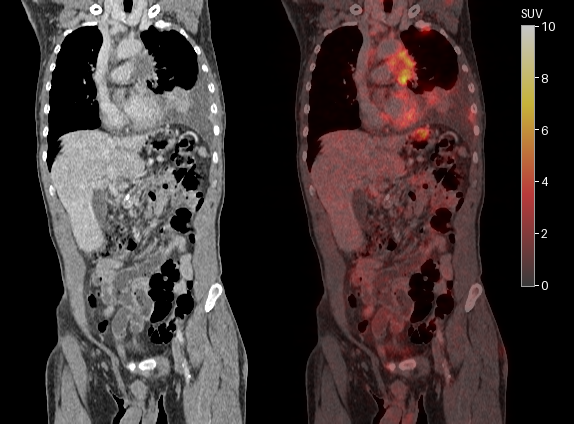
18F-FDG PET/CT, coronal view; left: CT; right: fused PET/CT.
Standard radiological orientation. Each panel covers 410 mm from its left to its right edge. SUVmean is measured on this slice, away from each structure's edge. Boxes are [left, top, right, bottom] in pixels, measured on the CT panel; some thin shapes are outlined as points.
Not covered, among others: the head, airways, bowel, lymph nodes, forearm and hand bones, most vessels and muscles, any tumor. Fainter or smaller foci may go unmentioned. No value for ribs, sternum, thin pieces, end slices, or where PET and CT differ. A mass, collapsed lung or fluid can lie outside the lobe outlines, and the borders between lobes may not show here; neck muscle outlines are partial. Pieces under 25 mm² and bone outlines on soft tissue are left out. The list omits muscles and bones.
The plane lies in the middle of the trunk.
| Structure | Location | Uptake |
|---|---|---|
| gallbladder | [92, 191, 106, 226] | SUVmean about 0.8 |
| liver | [51, 137, 144, 250] | SUVmean about 1.4 |
| left lower lobe | [176, 83, 192, 89] and [168, 88, 171, 91] | - |
| right lower lobe | outline 67,113 82,113 88,122 99,120 99,125 95,128 69,130 59,136 54,141 56,151 53,154 49,170 48,161 46,160 48,155 48,124 55,118 | SUVmean about 0.3 |
| right middle lobe | [48, 86, 98, 121] | SUVmean about 0.3 |
| left upper lobe | [140, 26, 196, 93] | SUVmean about 0.6 |
| right upper lobe | [50, 26, 101, 93] | SUVmean about 0.3 |
| pancreas | [137, 176, 151, 188] | SUVmean about 1.1 |
| spleen | [198, 148, 206, 157] | - |
| stomach | [142, 128, 176, 153] | SUVmean about 2.1; within 1 cm of its outline or inside it: peak SUV 5.4 in this picture |
| myocardium | [129, 94, 162, 128] | SUVmean about 2.4 |
| left atrium | [116, 90, 142, 117] | SUVmean about 1.1 |
| right atrium | [98, 96, 123, 128] | SUVmean about 0.9 |
| left ventricle | [132, 98, 152, 121] | SUVmean about 2.6 |
| aorta | [116, 39, 140, 57] | SUVmean about 1.0 |
| left iliac or femoral artery | [176, 328, 182, 342] and [182, 360, 185, 365] | - |
| left iliac or femoral vein | [171, 336, 181, 365] | SUVmean about 0.9 |
| pulmonary artery | [109, 60, 134, 82] | SUVmean about 1.2 |
An area of increased uptake lies in the chest, left of the midline, next to the left upper lobe and the aorta, covering [130, 49, 154, 85]; peak SUV 7.6 in this picture. A focus of increased uptake lies in the chest, left of the midline, next to the left upper lobe and a left rib, at [162, 26, 169, 33]; peak SUV 4.0 in this picture. There is a focus of increased uptake in the chest, left of the midline (peak SUV 3.5 in this picture), at [168, 92, 176, 104]. Focal uptake in the chest, right of the midline, next to the aorta, at [110, 51, 112, 53]: peak SUV 2.7 in this picture. There is a focus of increased uptake in the chest, left of the midline, next to a left rib (peak SUV 2.7 in this picture), at [210, 113, 212, 119].